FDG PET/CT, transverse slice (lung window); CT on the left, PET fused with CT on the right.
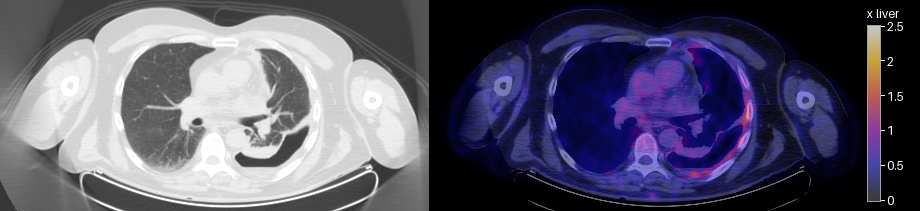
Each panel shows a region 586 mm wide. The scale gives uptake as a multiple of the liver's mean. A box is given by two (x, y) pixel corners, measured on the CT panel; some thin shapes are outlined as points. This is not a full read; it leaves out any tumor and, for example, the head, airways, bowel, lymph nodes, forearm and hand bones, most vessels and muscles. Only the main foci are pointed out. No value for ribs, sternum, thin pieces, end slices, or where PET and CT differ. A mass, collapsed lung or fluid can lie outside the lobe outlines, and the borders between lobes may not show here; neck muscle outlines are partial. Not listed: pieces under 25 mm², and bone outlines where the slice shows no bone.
The slice passes through the chest.
[{"structure": "left lower lobe", "location": "(235, 128)-(296, 167)", "uptake": "mean uptake 0.4 times the liver's"}, {"structure": "right lower lobe", "location": "(127, 121)-(205, 171)", "uptake": "mean uptake 0.4 times the liver's"}, {"structure": "right middle lobe", "location": "(121, 73)-(190, 130)", "uptake": "mean uptake 0.3 times the liver's"}, {"structure": "left upper lobe", "location": "(258, 48)-(311, 132) and (287, 125)-(308, 148)", "uptake": "mean uptake 0.3 times the liver's"}, {"structure": "right upper lobe", "location": "(123, 43)-(214, 92) and (125, 124)-(164, 136)", "uptake": "mean uptake 0.2 times the liver's"}, {"structure": "aorta", "location": "(197, 71)-(225, 93) and (226, 128)-(245, 147)", "uptake": "mean uptake 0.7 times the liver's"}, {"structure": "main pulmonary artery", "location": "(221, 58)-(248, 86)", "uptake": "mean uptake 0.6 times the liver's"}, {"structure": "pulmonary artery", "location": "(184, 106)-(209, 118)"}, {"structure": "left deep back muscles", "location": "(214, 173)-(243, 188)", "uptake": "mean uptake 0.4 times the liver's"}, {"structure": "right deep back muscles", "location": "(181, 171)-(207, 185)", "uptake": "mean uptake 0.5 times the liver's"}, {"structure": "left humerus", "location": "(364, 91)-(380, 108)", "uptake": "mean uptake 0.4 times the liver's"}, {"structure": "right humerus", "location": "(61, 76)-(78, 95)", "uptake": "mean uptake 0.3 times the liver's"}, {"structure": "sternum", "location": "(213, 38)-(237, 46)"}, {"structure": "vertebra", "location": "(194, 134)-(235, 176)", "uptake": "mean uptake 0.8 times the liver's"}, {"structure": "right ribs", "location": "(131, 46)-(147, 61) and (116, 78)-(123, 95) and (115, 113)-(122, 130) and (127, 150)-(143, 169)"}, {"structure": "left ribs", "location": "(305, 68)-(315, 88) and (314, 102)-(319, 120) and (305, 132)-(316, 149) and outline (296, 160) (299, 160) (299, 163) (291, 171) (273, 181) (281, 170)"}]
A focus of increased uptake lies in the chest, left of the midline, next to a left rib, at (312, 114)-(313, 121); peak uptake 1.5 times the liver's mean.